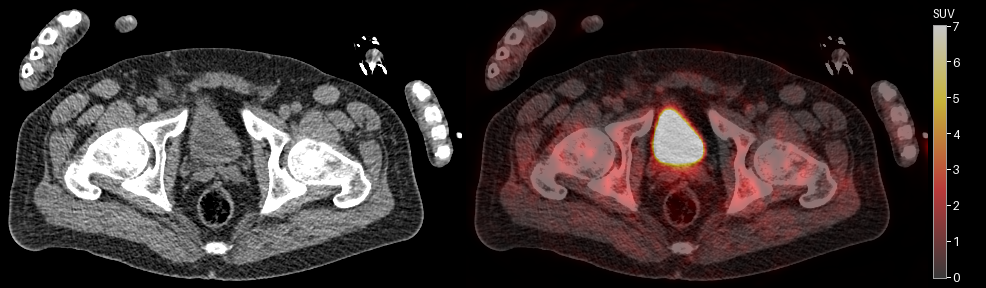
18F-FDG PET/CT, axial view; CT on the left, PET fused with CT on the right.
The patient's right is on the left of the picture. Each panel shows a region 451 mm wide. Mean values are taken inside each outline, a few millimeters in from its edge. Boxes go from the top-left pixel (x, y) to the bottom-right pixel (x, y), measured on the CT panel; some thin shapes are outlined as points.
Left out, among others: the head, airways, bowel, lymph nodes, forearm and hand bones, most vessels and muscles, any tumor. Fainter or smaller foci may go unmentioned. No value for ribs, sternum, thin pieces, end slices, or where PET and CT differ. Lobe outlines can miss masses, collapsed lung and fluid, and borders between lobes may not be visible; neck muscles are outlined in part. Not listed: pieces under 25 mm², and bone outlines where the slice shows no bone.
The slice passes through the pelvis.
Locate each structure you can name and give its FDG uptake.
| Structure | Location | Uptake |
|---|---|---|
| urinary bladder | (188, 102) to (240, 162) | peak above SUV 7, the top of the scale |
| left femoral artery | (292, 102) to (302, 112) | - |
| right femoral artery | (136, 96) to (145, 105) | - |
| left femoral vein | (278, 105) to (291, 118) | - |
| right femoral vein | (146, 99) to (157, 112) | - |
| left gluteus maximus | outline (378, 197) (385, 197) (388, 203) (385, 212) (357, 229) (252, 261) (237, 258) (240, 243) (267, 223) (283, 222) (317, 211) (343, 213) (359, 210) | SUVmean 0.7 |
| right gluteus maximus | outline (50, 190) (72, 202) (119, 205) (163, 223) (191, 243) (191, 258) (175, 261) (125, 236) (78, 229) (53, 221) (41, 207) (44, 194) | SUVmean 0.6 |
| right gluteus medius | (52, 154) to (65, 178) | - |
| left iliopsoas | (300, 111) to (345, 147) | SUVmean 0.7 |
| right iliopsoas | (106, 100) to (134, 121) | SUVmean 0.5 |
| left acetabulum, superior pubic ramus and ischium | outline (243, 110) (286, 134) (288, 139) (277, 162) (281, 170) (305, 182) (302, 195) (287, 199) (268, 213) (261, 213) (261, 210) (269, 190) (270, 146) (247, 132) (241, 116) | SUVmean 1.6 |
| right acetabulum, superior pubic ramus and ischium | outline (184, 110) (185, 127) (169, 140) (165, 148) (163, 190) (169, 203) (169, 210) (166, 210) (145, 196) (130, 192) (123, 187) (123, 182) (127, 177) (151, 168) (157, 158) (155, 148) (140, 132) (140, 126) (172, 119) | SUVmean 1.5 |
| coccyx or lowest sacrum | (206, 242) to (226, 253) | - |
| left femur | (287, 138) to (370, 207) | SUVmean 1.0 |
| right femur | (64, 128) to (148, 199) | SUVmean 1.0 |